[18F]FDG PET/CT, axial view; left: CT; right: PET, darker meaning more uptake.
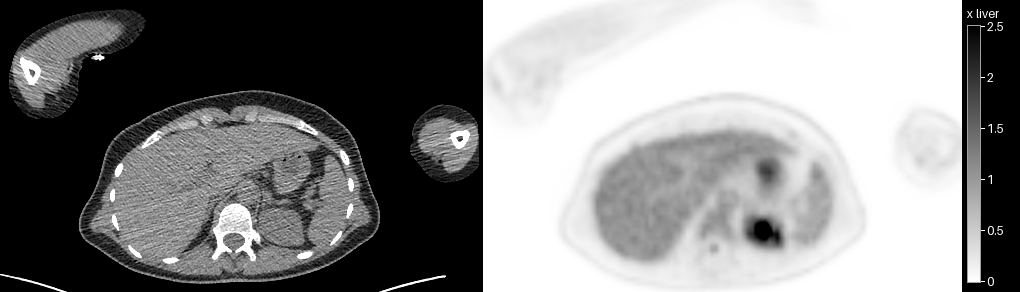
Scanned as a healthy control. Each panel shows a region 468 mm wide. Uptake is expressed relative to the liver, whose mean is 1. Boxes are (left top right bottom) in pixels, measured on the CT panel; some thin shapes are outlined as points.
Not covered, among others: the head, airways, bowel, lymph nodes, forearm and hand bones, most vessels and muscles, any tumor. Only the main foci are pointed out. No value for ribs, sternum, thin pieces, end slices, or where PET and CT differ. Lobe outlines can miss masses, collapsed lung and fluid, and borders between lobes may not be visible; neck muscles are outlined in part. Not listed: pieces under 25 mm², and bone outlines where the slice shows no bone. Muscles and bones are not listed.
The slice passes through the abdomen.
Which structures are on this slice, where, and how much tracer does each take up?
Outlined structures:
- Left adrenal gland: (263 194 273 207)
- Right adrenal gland: (206 199 216 219)
- Left kidney: (260 210 302 244); above 2.5 times the liver's mean, the top of the scale
- Liver: (116 124 314 256); mean uptake on this slice 1.0 times the whole liver's mean
- Spleen: (306 159 347 244); mean uptake 0.8 times the liver's
- Stomach: (272 151 310 196); mean uptake 1.3 times the liver's
- Aorta: (237 185 258 204); mean uptake 0.8 times the liver's
- Inferior vena cava: (209 187 228 198)
Increased uptake in or close to the left kidney lies at (268 220 296 241); peak above 2.5 times the liver's mean, the top of the scale.